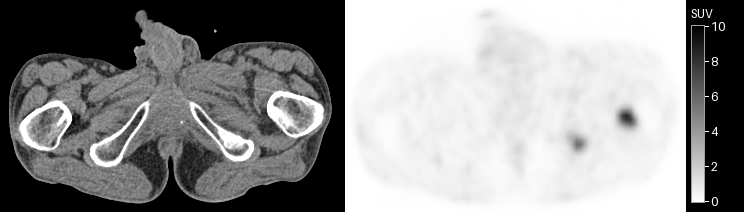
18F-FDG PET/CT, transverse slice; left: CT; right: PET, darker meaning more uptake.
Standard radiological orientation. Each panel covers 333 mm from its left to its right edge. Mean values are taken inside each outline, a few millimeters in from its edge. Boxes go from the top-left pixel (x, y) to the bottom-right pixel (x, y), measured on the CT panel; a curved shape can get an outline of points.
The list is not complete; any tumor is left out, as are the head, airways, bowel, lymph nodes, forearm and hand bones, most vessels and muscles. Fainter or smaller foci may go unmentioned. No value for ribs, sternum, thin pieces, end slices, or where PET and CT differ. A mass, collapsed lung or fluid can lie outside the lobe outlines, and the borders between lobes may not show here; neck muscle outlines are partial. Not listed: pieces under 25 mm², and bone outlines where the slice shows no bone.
Pelvic level.
Left gluteus maximus, (201, 147) to (304, 194), SUVmean about 0.5. Right gluteus maximus (31, 156) to (146, 195): SUVmean about 0.6. The left iliopsoas is at (256, 73) to (278, 94), SUVmean about 0.7. Right iliopsoas (59, 84) to (78, 103): SUVmean about 0.6. The left inferior pubic (ischiopubic) ramus and ischium are at outline (188, 101) (198, 104) (218, 127) (250, 140) (253, 143) (250, 156) (244, 160) (229, 159) (194, 119), SUVmean about 0.8 away from the focus. The right inferior pubic (ischiopubic) ramus and ischium are at outline (145, 101) (148, 101) (147, 114) (125, 146) (119, 162) (110, 166) (97, 165) (89, 154) (91, 146) (116, 134), SUVmean about 0.4. Left femur, (267, 91) to (322, 137), SUVmean about 0.4 outside the focus. Right femur, (20, 100) to (71, 149), SUVmean about 0.3.
Focal uptake in the left femur, at (274, 109) to (290, 126): peak SUV 8.5 in this picture. There is a focus of increased uptake in the left ischium (peak SUV 5.6 in this picture), at (229, 139) to (238, 148).